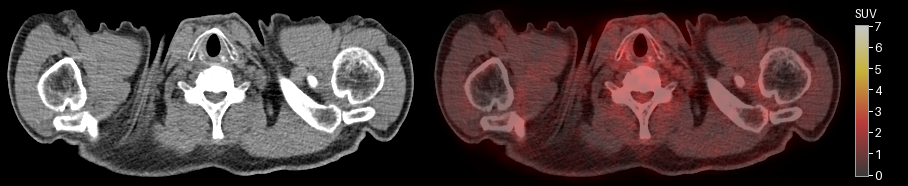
PET/CT with FDG, transverse slice; left: CT; right: fused PET/CT.
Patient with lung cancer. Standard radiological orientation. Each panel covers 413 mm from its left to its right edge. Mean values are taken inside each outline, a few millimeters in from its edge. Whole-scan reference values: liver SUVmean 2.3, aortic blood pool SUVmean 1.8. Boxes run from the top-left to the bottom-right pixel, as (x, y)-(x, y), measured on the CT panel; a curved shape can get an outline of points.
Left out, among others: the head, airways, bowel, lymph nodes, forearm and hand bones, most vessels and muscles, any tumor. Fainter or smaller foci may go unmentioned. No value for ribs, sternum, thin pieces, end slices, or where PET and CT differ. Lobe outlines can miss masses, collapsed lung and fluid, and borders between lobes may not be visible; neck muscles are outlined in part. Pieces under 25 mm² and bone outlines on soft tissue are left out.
Lower neck.
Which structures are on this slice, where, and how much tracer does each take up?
Left paraspinal muscles (part) (224, 108)-(248, 136): mean SUV 1.2. Right paraspinal muscles (part) (178, 106)-(206, 136): mean SUV 1.1. Left clavicle (280, 77)-(340, 131): mean SUV 0.9. Right clavicle at (86, 114)-(97, 137). Left humerus, (331, 47)-(383, 106), mean SUV 0.6. The right humerus is at (37, 57)-(85, 113), mean SUV 0.5. The left scapula is at (339, 106)-(374, 123) and (307, 76)-(316, 86), mean SUV 0.7. The right scapula is at (54, 107)-(89, 131), mean SUV 0.8. Cervical vertebrae (parts of two levels), (204, 66)-(226, 76) and outline (227, 71) (231, 74) (233, 88) (246, 82) (248, 87) (240, 101) (226, 106) (219, 123) (222, 136) (215, 138) (209, 112) (199, 102) (187, 101) (186, 92) (178, 83) (194, 88) (201, 72) (214, 79) (225, 77), mean SUV 1.4.